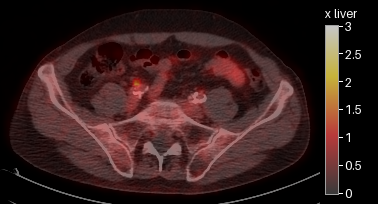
FDG PET/CT, transverse slice; fused image.
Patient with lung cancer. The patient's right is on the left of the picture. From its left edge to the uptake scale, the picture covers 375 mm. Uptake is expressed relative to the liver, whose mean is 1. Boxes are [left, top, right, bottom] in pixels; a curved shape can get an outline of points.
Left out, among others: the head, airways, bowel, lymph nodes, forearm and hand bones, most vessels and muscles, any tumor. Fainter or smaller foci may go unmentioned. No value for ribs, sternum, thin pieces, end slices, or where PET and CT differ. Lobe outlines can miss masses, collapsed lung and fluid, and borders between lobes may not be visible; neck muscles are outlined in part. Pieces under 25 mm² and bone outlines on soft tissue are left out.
Pelvic level.
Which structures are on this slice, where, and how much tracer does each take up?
Left iliac artery at [188, 92, 205, 103]. Right iliac artery at [131, 84, 148, 95]. Left iliac vein: [177, 99, 201, 117]. Right iliac vein: [127, 96, 138, 109]. Left deep back muscles, [165, 158, 183, 179], mean uptake 0.3 times the liver's. Right deep back muscles [135, 156, 155, 177]: mean uptake 0.3 times the liver's. The left gluteus maximus is at [207, 156, 261, 180], mean uptake 0.2 times the liver's. Right gluteus maximus [57, 146, 112, 178]: mean uptake 0.3 times the liver's. Left gluteus medius outline 291,106 297,109 298,116 292,134 286,141 220,161 223,155 249,134 278,121: mean uptake 0.2 times the liver's. The right gluteus medius is at outline 33,97 41,99 94,141 102,154 89,153 40,132 33,124 30,114 29,101, mean uptake 0.3 times the liver's. The left iliopsoas is at [203, 88, 273, 129], mean uptake 0.2 times the liver's. Right iliopsoas, [63, 84, 127, 123], mean uptake 0.3 times the liver's. The left ilium is at outline 282,81 290,85 292,93 285,100 280,112 235,141 200,178 189,181 187,166 194,154 206,147 220,129 239,133 249,127 266,112, mean uptake 0.4 times the liver's. Right ilium, outline 47,64 52,65 63,98 73,112 89,125 109,125 112,136 126,148 132,161 130,177 120,174 97,141 51,101 47,87 38,75 38,70, mean uptake 0.5 times the liver's. Sacrum [109, 101, 217, 152] and outline 147,142 152,145 159,155 165,153 175,143 179,145 180,153 165,155 160,167 156,155 150,152 143,152 143,147: mean uptake 0.5 times the liver's.